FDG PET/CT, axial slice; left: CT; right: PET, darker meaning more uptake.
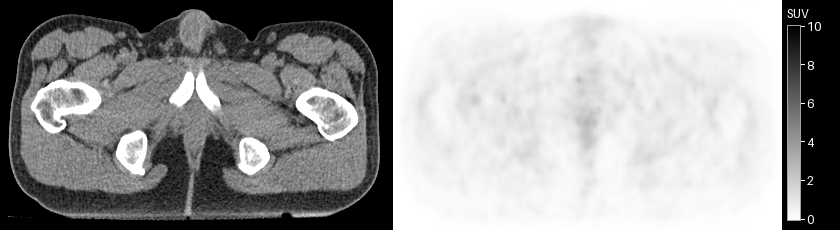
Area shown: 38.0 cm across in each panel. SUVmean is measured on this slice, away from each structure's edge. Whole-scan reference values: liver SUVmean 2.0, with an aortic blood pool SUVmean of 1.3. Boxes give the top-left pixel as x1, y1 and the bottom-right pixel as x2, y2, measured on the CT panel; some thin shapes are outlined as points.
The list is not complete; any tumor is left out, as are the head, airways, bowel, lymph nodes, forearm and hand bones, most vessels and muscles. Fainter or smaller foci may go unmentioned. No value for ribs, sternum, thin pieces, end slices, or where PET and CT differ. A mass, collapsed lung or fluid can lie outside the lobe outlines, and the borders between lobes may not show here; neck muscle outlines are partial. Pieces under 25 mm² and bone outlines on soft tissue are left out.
Pelvis.
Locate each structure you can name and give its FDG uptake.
Anatomy and uptake:
Left gluteus maximus: x1=229 y1=139 x2=362 y2=192; mean SUV 0.5
Right gluteus maximus: x1=26 y1=128 x2=163 y2=190; mean SUV 0.6
Left iliopsoas muscle: x1=283 y1=67 x2=313 y2=87; mean SUV 1.0
Right iliopsoas muscle: x1=78 y1=54 x2=114 y2=80; mean SUV 0.9
Left ischium: x1=239 y1=138 x2=269 y2=174; mean SUV 1.1
Left pubis: x1=196 y1=70 x2=223 y2=120; mean SUV 1.3
Right ischium: x1=116 y1=132 x2=146 y2=174; mean SUV 1.2
Right body of the pubic bone: x1=168 y1=72 x2=194 y2=108; mean SUV 1.4
Left femur: x1=296 y1=87 x2=357 y2=140; mean SUV 0.6
Right femur: x1=31 y1=80 x2=101 y2=132; mean SUV 0.7